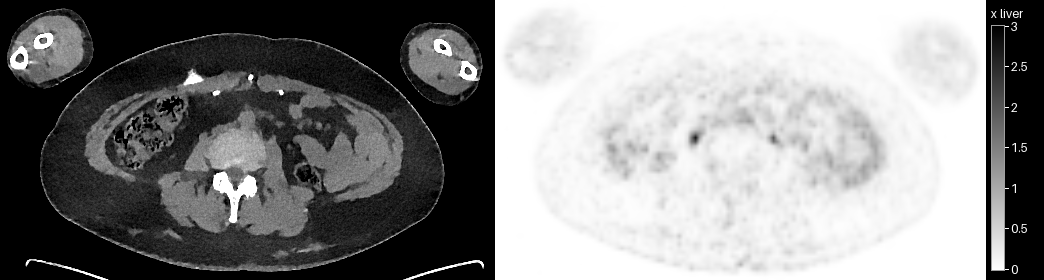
[18F]FDG PET/CT, axial slice; CT on the left, PET in inverted gray scale on the right.
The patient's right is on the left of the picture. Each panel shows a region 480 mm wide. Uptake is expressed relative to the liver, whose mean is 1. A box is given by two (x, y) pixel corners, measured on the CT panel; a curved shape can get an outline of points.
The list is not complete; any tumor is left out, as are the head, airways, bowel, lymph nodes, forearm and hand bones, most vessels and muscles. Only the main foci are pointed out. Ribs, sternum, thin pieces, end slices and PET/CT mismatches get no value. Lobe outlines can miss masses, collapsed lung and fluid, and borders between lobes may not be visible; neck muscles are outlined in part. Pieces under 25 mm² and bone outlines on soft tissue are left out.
Abdominal level.
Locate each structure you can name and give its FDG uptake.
Anatomy and uptake:
Aorta: (238, 110)-(255, 127); about 0.8 x liver
Left paraspinal muscles: (241, 191)-(303, 233); about 0.2 x liver
Right paraspinal muscles: (166, 183)-(225, 228); about 0.1 x liver
Left psoas muscle: (266, 142)-(283, 181); about 0.1 x liver
Right psoas muscle: (186, 137)-(210, 171); about 0.2 x liver
Vertebrae (parts of two levels): (212, 173)-(226, 190) and (245, 176)-(257, 195) and outline (226, 177) (233, 191) (237, 190) (242, 182) (248, 182) (251, 191) (251, 196) (238, 197) (235, 221) (229, 219) (229, 196) (225, 192) (219, 192) (222, 179)